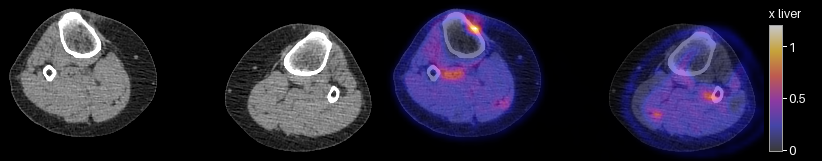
PET/CT with FDG, axial view; CT on the left, PET fused with CT on the right.
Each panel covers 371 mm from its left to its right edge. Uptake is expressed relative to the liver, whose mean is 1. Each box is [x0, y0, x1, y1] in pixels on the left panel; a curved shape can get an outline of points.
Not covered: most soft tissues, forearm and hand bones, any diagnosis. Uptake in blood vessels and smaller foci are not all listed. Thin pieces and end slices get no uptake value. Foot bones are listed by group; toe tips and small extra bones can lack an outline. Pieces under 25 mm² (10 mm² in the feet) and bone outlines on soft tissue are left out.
The slice passes through the lower legs.
| Structure | Location | Uptake |
|---|---|---|
| left fibula | [327, 86, 338, 102] | - |
| right fibula | [43, 65, 55, 80] | - |
| left tibia | [283, 31, 331, 76] | mean uptake 0.2 times the liver's |
| right tibia | [58, 12, 100, 58] | mean uptake 0.1 times the liver's away from the focus |
There is a focus of increased uptake at the edge of the right tibia (peak above 1.2 times the liver's mean, the top of the scale), at [85, 25, 95, 32]. A blood vessel, other physiologic uptake, inflammation or a lesion can look like this.